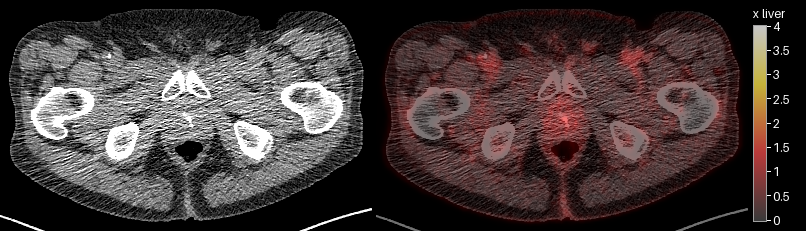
[18F]FDG PET/CT, axial slice; CT on the left, PET fused with CT on the right.
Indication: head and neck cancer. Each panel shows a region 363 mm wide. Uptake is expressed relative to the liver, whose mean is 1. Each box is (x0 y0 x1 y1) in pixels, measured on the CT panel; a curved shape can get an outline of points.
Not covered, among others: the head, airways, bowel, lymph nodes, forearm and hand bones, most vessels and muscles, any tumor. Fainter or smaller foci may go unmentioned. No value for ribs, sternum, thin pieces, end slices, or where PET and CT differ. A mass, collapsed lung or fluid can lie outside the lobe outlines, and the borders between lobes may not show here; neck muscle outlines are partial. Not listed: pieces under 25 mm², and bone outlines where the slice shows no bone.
Pelvic level.
The right femoral artery is at (104 54 109 58). Right femoral vein: (114 57 120 61). Left gluteus maximus outline 327,136 335,136 337,144 318,163 249,197 220,204 208,200 207,184 216,176 257,167 289,145 317,141: about 0.3 x liver. Right gluteus maximus, outline 33,141 73,151 128,175 163,182 169,190 169,200 163,207 141,206 68,180 51,171 34,155 30,144, about 0.3 x liver. Left iliopsoas muscle, (275 57 300 78), about 0.3 x liver. Right iliopsoas muscle, (70 59 101 84), about 0.3 x liver. The left ischium is at (233 121 271 160), about 0.4 x liver. Left body of the pubic bone, (187 70 209 100), about 0.5 x liver. Right ischium, (105 122 138 160), about 0.4 x liver. The right body of the pubic bone is at (162 70 184 100), about 0.5 x liver. Left femur (280 82 341 133): about 0.2 x liver. Right femur, (31 87 94 139), about 0.2 x liver.